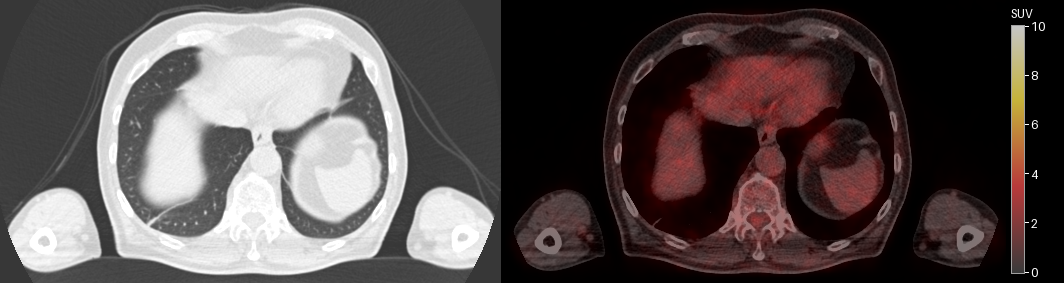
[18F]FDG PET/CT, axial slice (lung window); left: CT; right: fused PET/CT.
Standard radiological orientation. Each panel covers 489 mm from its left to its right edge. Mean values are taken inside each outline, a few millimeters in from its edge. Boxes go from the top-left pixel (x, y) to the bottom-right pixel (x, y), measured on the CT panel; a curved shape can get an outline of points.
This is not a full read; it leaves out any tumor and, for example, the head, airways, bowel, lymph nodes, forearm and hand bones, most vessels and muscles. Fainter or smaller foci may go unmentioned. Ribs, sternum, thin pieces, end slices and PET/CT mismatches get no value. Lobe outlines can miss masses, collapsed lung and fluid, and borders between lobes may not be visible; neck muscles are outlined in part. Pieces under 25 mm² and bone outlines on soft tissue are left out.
Lower chest and upper abdomen.
The liver is at outline (244, 56) (280, 59) (266, 92) (253, 103) (222, 110) (216, 114) (215, 120) (194, 112) (193, 152) (198, 167) (195, 186) (178, 197) (164, 200) (151, 197) (147, 179) (153, 163) (151, 147) (159, 122) (170, 111) (192, 111) (190, 94) (216, 90) (231, 62), SUVmean 2.0. Left lower lobe, outline (370, 91) (377, 93) (386, 124) (387, 180) (383, 197) (369, 217) (349, 234) (333, 238) (301, 234) (288, 221) (282, 206) (282, 161) (273, 141) (273, 131) (298, 127) (322, 108) (335, 110) (345, 99), SUVmean 0.3. Right lower lobe (116, 90) to (253, 237): SUVmean 0.4. Right middle lobe, (125, 47) to (200, 103), SUVmean 0.3. The left upper lobe is at (341, 54) to (373, 100). Spleen (314, 150) to (372, 212): SUVmean 1.6. The stomach is at (301, 134) to (323, 157). Myocardium at (281, 76) to (321, 123). Right ventricle at (279, 61) to (310, 83). Aorta (250, 145) to (280, 173): SUVmean 1.5. Inferior vena cava (216, 110) to (246, 126): SUVmean 1.4. Left deep back muscles (262, 238) to (312, 261): SUVmean 0.7. Right deep back muscles, (191, 236) to (244, 261), SUVmean 0.7. The left humerus is at (452, 225) to (478, 252), SUVmean 0.3. The right humerus is at (30, 227) to (55, 254), SUVmean 0.4. Vertebrae (parts of two levels), (230, 173) to (278, 240) and (248, 244) to (258, 260), SUVmean 1.5. Right ribs: (128, 66) to (146, 81) and (113, 105) to (121, 123) and (110, 144) to (116, 161) and (117, 190) to (132, 215) and (214, 212) to (230, 232) and (159, 235) to (183, 247). Left ribs: (367, 65) to (377, 83) and (385, 111) to (390, 130) and (388, 153) to (395, 170) and (373, 199) to (386, 220) and (277, 213) to (291, 231) and (324, 241) to (344, 250).